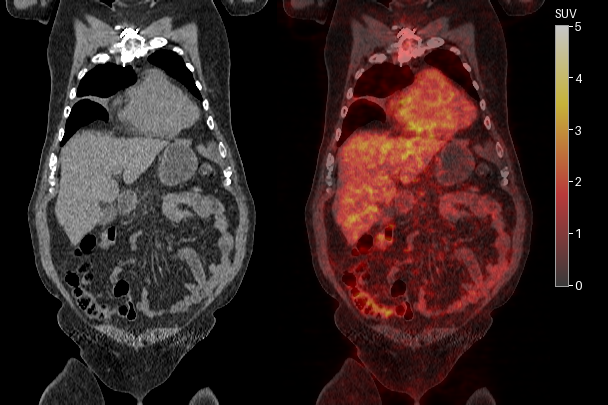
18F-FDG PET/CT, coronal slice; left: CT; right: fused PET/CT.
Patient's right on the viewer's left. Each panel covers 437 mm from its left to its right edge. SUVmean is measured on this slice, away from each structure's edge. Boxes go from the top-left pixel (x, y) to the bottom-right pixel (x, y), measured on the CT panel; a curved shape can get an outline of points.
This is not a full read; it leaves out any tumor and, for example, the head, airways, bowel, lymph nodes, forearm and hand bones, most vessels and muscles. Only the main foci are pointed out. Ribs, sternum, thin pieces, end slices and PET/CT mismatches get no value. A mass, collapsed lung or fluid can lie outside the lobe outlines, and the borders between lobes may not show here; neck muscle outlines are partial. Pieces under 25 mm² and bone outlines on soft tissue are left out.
The plane lies in the front part of the trunk.
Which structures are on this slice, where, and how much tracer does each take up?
Gallbladder, (100, 204) to (116, 224), mean SUV 1.0, below the liver. Liver (54, 131) to (168, 245): mean SUV 2.0. The middle lobe of the right lung is at (61, 101) to (106, 145), mean SUV 0.4, well below the liver. The upper lobe of the left lung is at outline (158, 51) (175, 52) (181, 58) (182, 63) (190, 71) (193, 83) (201, 98) (195, 96) (181, 81) (171, 76) (165, 68) (151, 63) (148, 58), mean SUV 0.5, well below the liver. The upper lobe of the right lung is at (77, 64) to (135, 96) and (82, 99) to (88, 100), mean SUV 0.6, well below the liver. Stomach with its contents (158, 142) to (197, 186): mean SUV 0.7, well below the liver. Heart muscle (164, 94) to (198, 128): mean SUV 2.0, similar to the liver. Left ventricle, (175, 103) to (193, 123), mean SUV 1.6, below the liver. The right ventricle is at (122, 71) to (179, 136), mean SUV 2.2, similar to the liver. Portal or splenic vein at (113, 169) to (120, 175). The sternum is at (121, 28) to (150, 61). Right ribs: (92, 54) to (103, 61) and (78, 69) to (85, 78) and (70, 88) to (74, 98) and (64, 107) to (69, 117) and (58, 129) to (63, 140) and (49, 154) to (55, 170). Left ribs at (159, 37) to (165, 46) and (173, 47) to (181, 53) and (186, 64) to (193, 70) and (195, 81) to (200, 89) and (203, 99) to (207, 110) and (206, 116) to (212, 128) and (219, 142) to (226, 156).